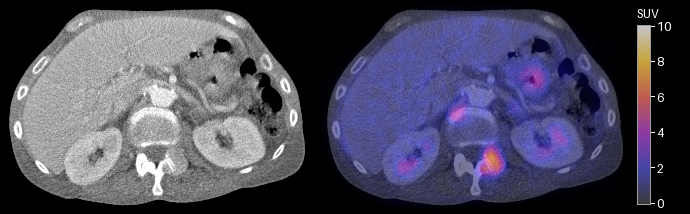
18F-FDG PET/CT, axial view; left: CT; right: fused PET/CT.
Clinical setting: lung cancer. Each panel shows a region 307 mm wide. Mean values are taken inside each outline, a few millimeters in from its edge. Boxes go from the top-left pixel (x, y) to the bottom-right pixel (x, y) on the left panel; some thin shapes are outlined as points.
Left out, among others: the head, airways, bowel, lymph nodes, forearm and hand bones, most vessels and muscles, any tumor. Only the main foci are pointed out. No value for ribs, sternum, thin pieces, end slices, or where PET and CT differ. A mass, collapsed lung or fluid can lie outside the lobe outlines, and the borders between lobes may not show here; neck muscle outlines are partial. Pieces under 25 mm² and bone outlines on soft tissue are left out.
Abdominal level.
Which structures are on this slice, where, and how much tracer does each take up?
| Structure | Location | Uptake |
|---|---|---|
| left kidney | (193, 117) to (265, 167) | SUVmean about 1.9, above the liver |
| right kidney | (64, 127) to (121, 184) | SUVmean about 1.9, above the liver |
| liver | (22, 16) to (232, 173) | SUVmean about 1.4 |
| pancreas | (227, 97) to (237, 104) | - |
| stomach | (192, 41) to (234, 98) | SUVmean about 2.4; within 1 cm of its outline or inside it: peak SUV 4.2 in this picture |
| aorta | (150, 88) to (174, 106) | SUVmean about 1.5, similar to the liver |
| inferior vena cava | (113, 88) to (137, 110) | SUVmean about 1.3, similar to the liver |
| portal and splenic vein | (119, 73) to (141, 83) and (216, 105) to (234, 110) | - |
| left deep back muscles | (165, 165) to (230, 199) | SUVmean about 0.7 |
| right deep back muscles | (102, 171) to (151, 200) | SUVmean about 0.6 |
| left psoas | (184, 127) to (191, 147) | - |
| right psoas | (122, 142) to (128, 155) | - |
| vertebrae (parts of two levels) | (133, 108) to (174, 118) and (166, 151) to (183, 172) and (136, 154) to (145, 173) and (142, 159) to (172, 195) | overlapped by the focus |
| right ribs | (33, 57) to (46, 73) and (18, 87) to (26, 98) and (15, 122) to (21, 137) and (36, 161) to (48, 172) | - |
| left ribs | (263, 56) to (271, 69) and (281, 79) to (289, 92) and (290, 110) to (297, 126) and (273, 145) to (283, 158) and (239, 168) to (251, 172) | - |
Focal uptake at the edge of the spine, at (162, 148) to (183, 172): peak SUV 6.9 in this picture. A focus of increased uptake lies in the spine, at (135, 110) to (142, 118); peak SUV 4.5 in this picture. At the edge of a vertebra, degenerative change or muscle can take up FDG; infection, inflammation or a tumor can look the same.